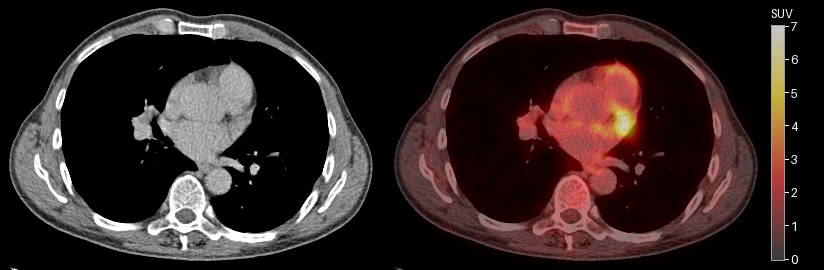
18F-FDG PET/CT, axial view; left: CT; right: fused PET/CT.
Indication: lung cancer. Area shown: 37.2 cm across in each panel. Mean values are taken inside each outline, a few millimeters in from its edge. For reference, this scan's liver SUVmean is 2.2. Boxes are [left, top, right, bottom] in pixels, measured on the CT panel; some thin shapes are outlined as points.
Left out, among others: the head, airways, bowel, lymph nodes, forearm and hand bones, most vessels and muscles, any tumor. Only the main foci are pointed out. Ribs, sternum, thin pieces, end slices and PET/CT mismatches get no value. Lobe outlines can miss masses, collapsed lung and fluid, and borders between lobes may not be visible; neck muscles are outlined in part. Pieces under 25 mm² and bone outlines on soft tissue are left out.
Chest.
| Structure | Location | Uptake |
|---|---|---|
| left lower lobe | [210, 126, 328, 231] | SUVmean about 0.4, well below the liver |
| right lower lobe | [61, 117, 196, 222] | SUVmean about 0.4, well below the liver |
| right middle lobe | [73, 52, 172, 129] | SUVmean about 0.3, well below the liver |
| left upper lobe | [218, 40, 326, 148] | SUVmean about 0.4, well below the liver |
| right upper lobe | [73, 35, 228, 82] and [61, 78, 85, 122] | SUVmean about 0.3, well below the liver |
| left atrium | [175, 123, 228, 159] | SUVmean about 2.2, similar to the liver |
| right atrium | [166, 78, 185, 109] | - |
| aorta | [180, 84, 220, 119] and [206, 167, 231, 194] | SUVmean about 2.0, similar to the liver |
| junction of the right ventricular outflow tract and the main pulmonary artery | [213, 63, 254, 111] | SUVmean about 2.5, similar to the liver |
| left deep back muscles | [189, 234, 229, 251] | SUVmean about 0.9 |
| right deep back muscles | [140, 232, 177, 248] | SUVmean about 0.9 |
| left scapula | [319, 172, 346, 211] | - |
| right scapula | [34, 156, 66, 202] | - |
| sternum | [178, 22, 213, 36] | - |
| vertebrae (parts of two levels) | [147, 175, 219, 239] and [180, 235, 186, 248] | SUVmean about 1.9 |
| right ribs | [78, 43, 100, 62] and [56, 90, 65, 109] and [53, 129, 60, 148] and [61, 163, 72, 194] and [95, 215, 139, 230] | - |
| left ribs | [297, 58, 319, 80] and [327, 114, 334, 136] and [323, 157, 333, 182] and [297, 192, 316, 222] and [206, 206, 215, 221] and [220, 229, 274, 242] | - |